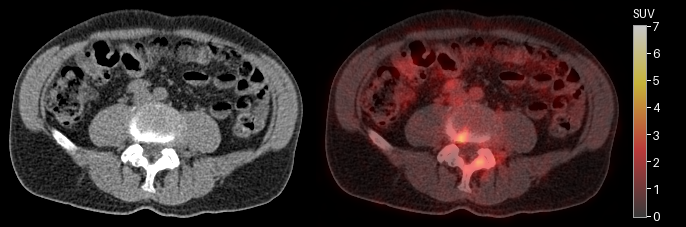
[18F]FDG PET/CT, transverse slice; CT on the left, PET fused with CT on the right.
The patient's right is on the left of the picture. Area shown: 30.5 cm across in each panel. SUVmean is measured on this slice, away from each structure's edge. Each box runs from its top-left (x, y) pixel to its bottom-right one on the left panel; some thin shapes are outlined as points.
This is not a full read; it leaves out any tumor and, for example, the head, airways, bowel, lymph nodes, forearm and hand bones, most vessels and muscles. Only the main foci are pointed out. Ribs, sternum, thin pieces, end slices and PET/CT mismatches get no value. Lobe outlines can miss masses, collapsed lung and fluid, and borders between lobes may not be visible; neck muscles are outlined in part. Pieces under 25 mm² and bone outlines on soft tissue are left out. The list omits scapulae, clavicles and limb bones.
Level of the iliac crests.
Structures:
- Left iliac artery: (153, 88) to (167, 99)
- Right iliac artery: (127, 80) to (149, 93)
- Right iliac vein: (133, 92) to (146, 103)
- Left deep back muscles: (159, 165) to (215, 202); SUVmean about 0.7
- Right deep back muscles: (90, 158) to (141, 199); SUVmean about 0.6
- Left psoas: (185, 111) to (218, 150); SUVmean about 0.7
- Right psoas: (90, 103) to (127, 143); SUVmean about 0.7
- Right hip bone: (51, 130) to (76, 153)
- Vertebrae (parts of two levels): (129, 120) to (171, 142) and (122, 143) to (141, 161) and (162, 149) to (179, 165) and (129, 153) to (145, 167) and outline (163, 156) (170, 160) (173, 167) (157, 170) (151, 179) (153, 190) (145, 190) (142, 186) (145, 184) (146, 169) (148, 166) (153, 166)